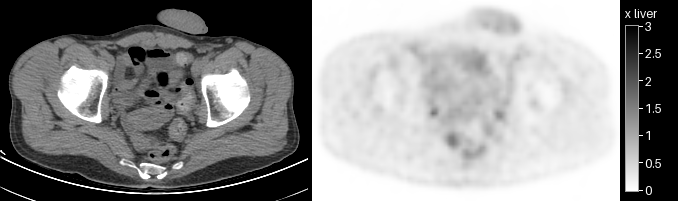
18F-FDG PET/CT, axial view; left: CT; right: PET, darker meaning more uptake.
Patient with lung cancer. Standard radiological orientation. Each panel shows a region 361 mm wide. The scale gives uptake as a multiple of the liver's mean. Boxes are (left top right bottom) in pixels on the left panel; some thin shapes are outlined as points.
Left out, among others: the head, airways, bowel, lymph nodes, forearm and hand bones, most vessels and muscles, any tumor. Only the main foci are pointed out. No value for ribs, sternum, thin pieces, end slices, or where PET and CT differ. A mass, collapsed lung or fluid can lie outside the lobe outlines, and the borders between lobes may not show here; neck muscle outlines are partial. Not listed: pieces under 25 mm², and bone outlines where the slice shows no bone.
Pelvis.
Left external iliac or femoral artery: (202 56 209 63). Right external iliac or femoral artery: (100 50 107 57). Left external iliac or femoral vein at (192 61 203 76). Right external iliac or femoral vein: (106 55 114 67). The left gluteus maximus is at (187 122 285 171), about 0.3 x liver. The right gluteus maximus is at (24 117 119 168), about 0.3 x liver. The left gluteus medius is at (252 61 287 130), about 0.3 x liver. The right gluteus medius is at (14 56 54 128), about 0.3 x liver. Left gluteus minimus, outline 253,63 257,64 261,78 261,101 251,118 235,123 252,97, about 0.4 x liver. Right gluteus minimus, outline 50,65 53,66 56,95 72,117 60,115 46,96 45,74, about 0.4 x liver. Left iliopsoas muscle (205 47 242 72): about 0.4 x liver. Right iliopsoas muscle, (66 43 104 68), about 0.4 x liver. Left iliac bone and acetabulum, (202 70 249 126), about 0.3 x liver. The right iliac bone and acetabulum are at (59 67 107 122), about 0.3 x liver. Sacrum: (120 159 166 178) and (173 162 181 168).